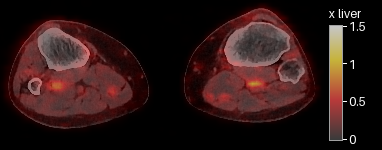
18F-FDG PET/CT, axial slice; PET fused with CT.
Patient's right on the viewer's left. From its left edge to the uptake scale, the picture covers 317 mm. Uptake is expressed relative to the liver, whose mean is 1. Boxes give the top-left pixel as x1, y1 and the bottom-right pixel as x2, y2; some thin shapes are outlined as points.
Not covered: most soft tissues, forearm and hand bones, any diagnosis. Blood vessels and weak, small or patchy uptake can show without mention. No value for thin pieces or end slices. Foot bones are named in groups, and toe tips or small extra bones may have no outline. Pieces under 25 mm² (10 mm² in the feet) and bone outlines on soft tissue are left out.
At or near the knees.
| Structure | Location | Uptake |
|---|---|---|
| left fibula | x1=279 y1=59 x2=304 y2=83 | about 0.1 x liver |
| right fibula | x1=28 y1=78 x2=40 y2=94 | - |
| left tibia | x1=225 y1=21 x2=290 y2=66 | about 0.1 x liver |
| right tibia | x1=38 y1=27 x2=89 y2=71 | about 0.1 x liver |